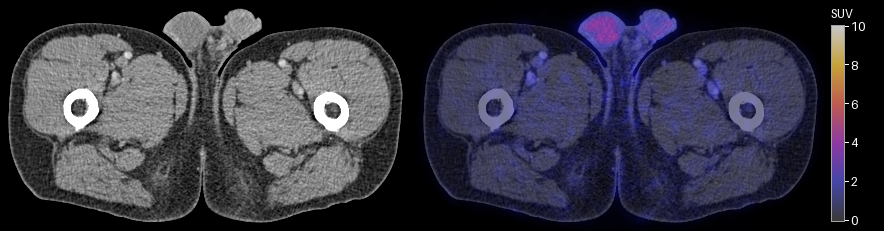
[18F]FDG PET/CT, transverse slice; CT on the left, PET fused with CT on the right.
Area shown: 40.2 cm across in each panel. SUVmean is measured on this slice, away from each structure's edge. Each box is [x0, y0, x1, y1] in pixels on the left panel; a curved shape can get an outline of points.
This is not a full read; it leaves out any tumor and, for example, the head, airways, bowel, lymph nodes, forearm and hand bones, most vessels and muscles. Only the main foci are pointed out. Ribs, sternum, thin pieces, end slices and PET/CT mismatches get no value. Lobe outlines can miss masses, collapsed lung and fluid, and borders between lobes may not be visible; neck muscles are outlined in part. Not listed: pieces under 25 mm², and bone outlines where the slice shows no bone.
Upper thighs.
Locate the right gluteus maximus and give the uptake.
At [57, 147, 142, 200]; SUVmean 0.7.
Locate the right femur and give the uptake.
At [63, 88, 98, 129]; SUVmean 0.8.
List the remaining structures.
Left gluteus maximus: [277, 147, 355, 200]; SUVmean 0.6
Left femur: [314, 92, 348, 130]; SUVmean 0.8